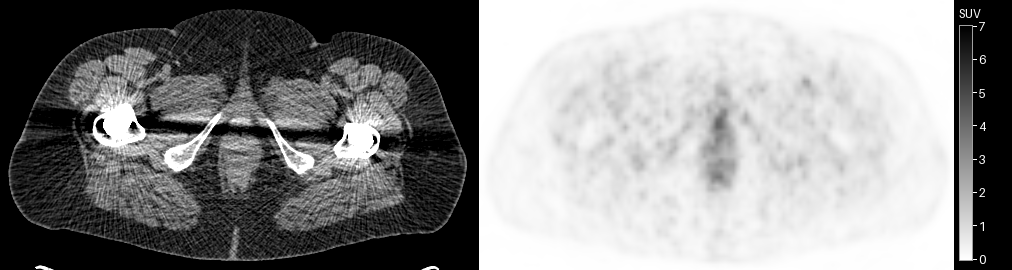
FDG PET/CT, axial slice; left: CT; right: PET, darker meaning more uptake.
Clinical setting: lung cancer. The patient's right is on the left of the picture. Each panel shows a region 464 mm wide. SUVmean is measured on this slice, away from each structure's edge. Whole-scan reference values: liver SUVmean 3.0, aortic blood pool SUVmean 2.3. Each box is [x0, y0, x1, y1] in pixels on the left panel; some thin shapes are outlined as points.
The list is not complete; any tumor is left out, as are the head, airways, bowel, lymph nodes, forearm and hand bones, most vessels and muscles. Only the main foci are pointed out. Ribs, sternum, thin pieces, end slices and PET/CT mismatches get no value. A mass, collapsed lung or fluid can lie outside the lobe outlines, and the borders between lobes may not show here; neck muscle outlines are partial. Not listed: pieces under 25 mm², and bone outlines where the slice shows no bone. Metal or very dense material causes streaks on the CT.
The slice passes through the pelvis.
| Structure | Location | Uptake |
|---|---|---|
| left gluteus maximus | [279, 171, 395, 229] | SUVmean 0.6 |
| right gluteus maximus | [88, 159, 196, 226] | SUVmean 0.6 |
| left inferior pubic (ischiopubic) ramus and ischium | outline 263,119 273,122 290,147 312,157 309,170 297,173 288,166 273,131 | SUVmean 1.2 |
| right inferior pubic (ischiopubic) ramus and ischium | outline 219,113 221,118 202,140 189,166 171,169 165,163 166,151 190,142 | SUVmean 1.1 |
| left femur | [335, 121, 379, 160] | SUVmean 0.7 |
| right femur | [93, 103, 143, 148] | SUVmean 0.6 |